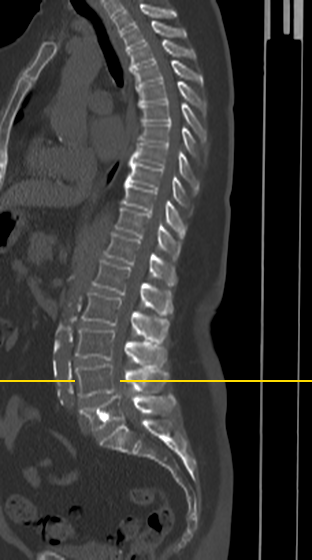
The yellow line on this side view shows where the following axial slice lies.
The line crosses the L4 vertebral body.
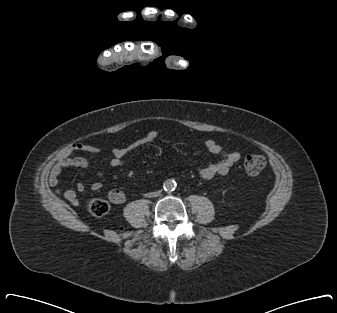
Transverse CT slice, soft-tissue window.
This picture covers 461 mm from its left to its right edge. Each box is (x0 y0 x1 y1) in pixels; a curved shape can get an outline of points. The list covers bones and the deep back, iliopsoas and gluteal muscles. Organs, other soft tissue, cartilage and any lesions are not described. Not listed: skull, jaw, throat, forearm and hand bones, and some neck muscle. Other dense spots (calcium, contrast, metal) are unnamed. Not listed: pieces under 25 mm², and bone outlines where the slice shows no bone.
[{"structure": "L4 vertebra", "location": "(153 197 191 261)"}, {"structure": "left deep back muscles", "location": "(178 233 220 268)"}, {"structure": "right deep back muscles", "location": "(126 237 167 268)"}, {"structure": "left psoas", "location": "(189 195 212 222)"}, {"structure": "right psoas", "location": "(126 200 150 226)"}]